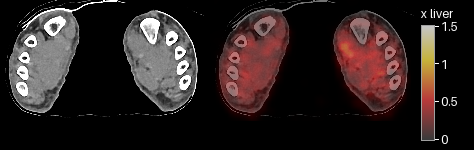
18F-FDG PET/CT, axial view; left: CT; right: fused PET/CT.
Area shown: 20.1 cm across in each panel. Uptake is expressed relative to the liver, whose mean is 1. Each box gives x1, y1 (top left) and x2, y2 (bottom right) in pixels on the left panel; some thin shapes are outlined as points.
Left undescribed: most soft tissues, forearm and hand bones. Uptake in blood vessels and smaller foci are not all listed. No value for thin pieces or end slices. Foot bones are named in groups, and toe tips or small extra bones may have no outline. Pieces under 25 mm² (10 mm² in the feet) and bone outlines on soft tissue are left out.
Ankle or foot level.
Anatomy and uptake:
Left metatarsal bones: outline 170,30 177,33 177,43 184,48 187,72 191,76 186,89 179,86 181,78 176,71 178,59 175,57 175,45 165,41 165,35 and x1=141 y1=16 x2=160 y2=43; mean uptake 0.2 times the liver's
Right metatarsal bones: x1=16 y1=35 x2=37 y2=95 and x1=44 y1=15 x2=65 y2=35; mean uptake 0.2 times the liver's